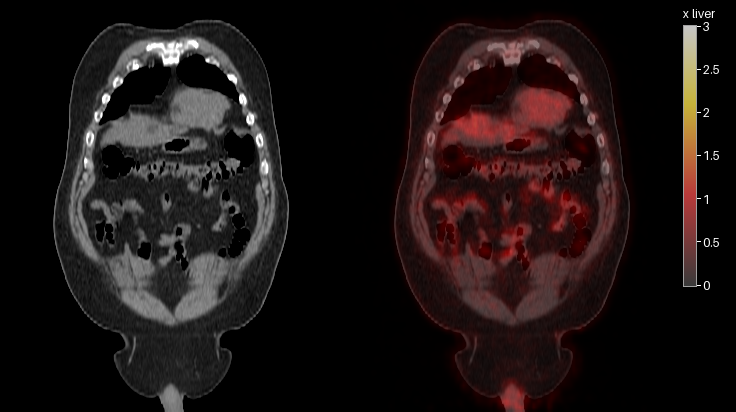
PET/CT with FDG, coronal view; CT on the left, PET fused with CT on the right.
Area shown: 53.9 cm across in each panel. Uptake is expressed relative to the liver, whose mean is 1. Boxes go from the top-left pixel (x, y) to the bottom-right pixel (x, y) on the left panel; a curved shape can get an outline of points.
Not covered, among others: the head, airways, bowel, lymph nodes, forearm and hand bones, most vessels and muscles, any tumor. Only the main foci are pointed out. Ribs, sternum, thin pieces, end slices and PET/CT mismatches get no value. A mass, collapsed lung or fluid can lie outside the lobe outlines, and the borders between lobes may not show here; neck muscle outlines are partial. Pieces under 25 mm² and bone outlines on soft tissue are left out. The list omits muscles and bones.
The plane lies in the front part of the trunk.
[{"structure": "liver", "location": "(100, 115) to (185, 146)", "uptake": "here 0.7 times the whole liver's mean"}, {"structure": "middle lobe of the right lung", "location": "(101, 81) to (165, 121)", "uptake": "about 0.2 x liver"}, {"structure": "upper lobe of the left lung", "location": "(177, 56) to (238, 99)", "uptake": "about 0.2 x liver"}, {"structure": "upper lobe of the right lung", "location": "(126, 69) to (168, 83)"}, {"structure": "stomach with its contents", "location": "(163, 137) to (206, 152)", "uptake": "about 0.5 x liver"}, {"structure": "heart muscle", "location": "(210, 94) to (227, 111)"}, {"structure": "right ventricle", "location": "(172, 91) to (221, 127)", "uptake": "about 0.7 x liver"}]